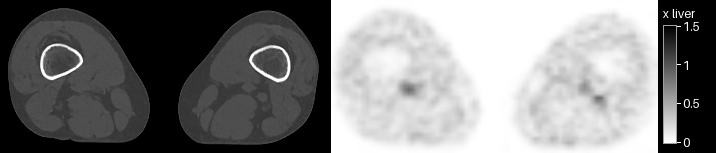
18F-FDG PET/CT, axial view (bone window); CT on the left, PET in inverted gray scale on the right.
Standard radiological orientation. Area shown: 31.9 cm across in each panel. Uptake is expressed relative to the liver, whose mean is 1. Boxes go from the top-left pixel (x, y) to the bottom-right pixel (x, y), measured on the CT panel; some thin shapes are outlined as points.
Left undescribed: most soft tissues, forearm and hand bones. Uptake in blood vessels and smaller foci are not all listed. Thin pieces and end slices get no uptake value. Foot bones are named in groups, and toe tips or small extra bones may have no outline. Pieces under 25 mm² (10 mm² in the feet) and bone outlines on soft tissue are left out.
Thigh level.
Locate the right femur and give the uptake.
At (40, 43) to (84, 79); about 0.1 x liver.
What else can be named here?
Left femur: (249, 43) to (291, 82); about 0.1 x liver